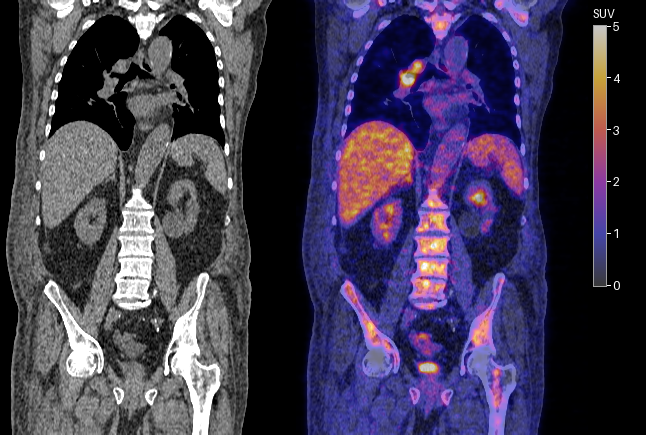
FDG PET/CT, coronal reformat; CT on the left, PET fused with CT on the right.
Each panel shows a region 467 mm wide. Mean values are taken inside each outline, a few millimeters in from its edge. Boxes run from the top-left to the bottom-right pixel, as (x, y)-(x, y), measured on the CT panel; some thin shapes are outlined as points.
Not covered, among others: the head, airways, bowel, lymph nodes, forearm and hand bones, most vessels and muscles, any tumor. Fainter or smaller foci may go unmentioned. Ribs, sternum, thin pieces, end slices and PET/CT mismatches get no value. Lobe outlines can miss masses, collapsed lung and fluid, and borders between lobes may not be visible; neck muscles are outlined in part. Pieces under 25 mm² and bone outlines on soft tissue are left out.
The plane lies in the back part of the trunk.
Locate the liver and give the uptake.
At (41, 122)-(117, 228); mean SUV 3.1.
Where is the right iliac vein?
At (104, 307)-(115, 329).
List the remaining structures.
Right iliac bone and acetabulum: outline (49, 279) (56, 283) (62, 303) (73, 317) (73, 320) (84, 332) (97, 341) (103, 358) (100, 372) (97, 370) (96, 363) (95, 366) (94, 359) (91, 359) (86, 353) (73, 353) (69, 346) (69, 337) (62, 315) (45, 293) (45, 285) (48, 284); mean SUV 2.2
Upper lobe of the right lung: (60, 15)-(137, 85); mean SUV 0.5, well below the liver
Left iliac bone and acetabulum: outline (201, 272) (206, 272) (207, 282) (195, 315) (195, 342) (197, 343) (198, 353) (195, 355) (192, 353) (180, 353) (172, 360) (171, 366) (171, 362) (169, 362) (169, 370) (165, 374) (165, 354) (173, 336) (175, 322) (177, 317) (193, 305) (196, 299) (196, 279); mean SUV 2.1
Right iliopsoas muscle: outline (114, 229) (115, 261) (117, 263) (115, 264) (113, 284) (108, 292) (103, 310) (96, 321) (94, 331) (90, 335) (84, 331) (72, 313) (69, 312) (62, 299) (62, 292) (80, 309) (85, 308) (102, 253) and (62, 382)-(76, 406); mean SUV 0.8
Right humerus: (48, 0)-(73, 8); mean SUV 0.6
Right ischiopubic ramus: (113, 386)-(122, 404); mean SUV 1.8
Right adrenal: (104, 171)-(115, 183)
Right gluteus medius: (33, 298)-(51, 363); mean SUV 0.6
Right ribs: (129, 17)-(133, 21) and (83, 21)-(93, 29) and (69, 41)-(75, 48) and (60, 56)-(66, 65) and (55, 73)-(61, 81) and (51, 90)-(56, 98) and (49, 105)-(54, 115) and (45, 124)-(49, 136) and (40, 150)-(44, 158) and (36, 180)-(39, 188) and (36, 216)-(39, 224)
Right femur: (66, 351)-(95, 376); mean SUV 0.6
Bladder: (119, 362)-(143, 372); peak above the display maximum of SUV 5
Left humerus: (216, 0)-(240, 10); mean SUV 0.7
Left gluteus medius: (204, 281)-(228, 359); mean SUV 0.5
Pulmonary artery: (166, 71)-(181, 85)
Sacrum: (118, 300)-(148, 308)
Right kidney: (74, 197)-(106, 243); mean SUV 2.3, below the liver
Left kidney: (168, 178)-(198, 230); mean SUV 1.3, below the liver
Lower lobe of the left lung: (171, 75)-(223, 147); mean SUV 0.5, well below the liver
Right scapula: (56, 6)-(72, 18) and (82, 0)-(89, 5); mean SUV 1.4
Left ischiopubic ramus: (145, 388)-(156, 404); mean SUV 1.7
Left gluteus minimus: (196, 309)-(211, 361); mean SUV 0.7
Left ribs: (186, 13)-(199, 21) and (156, 15)-(162, 21) and (206, 32)-(212, 40) and (215, 47)-(219, 55) and (217, 60)-(221, 68) and (219, 77)-(223, 87) and (218, 94)-(222, 104) and (220, 114)-(223, 126) and (224, 144)-(228, 153) and (229, 178)-(231, 186) and (224, 216)-(228, 224)
Vertebrae (parts of 8 levels): (119, 0)-(140, 10) and (148, 2)-(158, 8) and (135, 15)-(154, 33) and (140, 34)-(148, 38) and (125, 189)-(150, 207) and (119, 212)-(152, 231) and (119, 236)-(152, 256) and (116, 257)-(150, 276) and (113, 277)-(148, 299); mean SUV 3.2
Aorta: (135, 122)-(169, 185) and (149, 37)-(171, 78); mean SUV 1.5, below the liver
Spleen: (170, 135)-(226, 192); mean SUV 2.5, below the liver
Right gluteus minimus: (50, 304)-(64, 351); mean SUV 0.6
Upper lobe of the left lung: (159, 17)-(217, 76); mean SUV 0.5, well below the liver
Lower lobe of the right lung: (50, 82)-(134, 149); mean SUV 0.6, well below the liver
Left iliopsoas muscle: outline (155, 217) (172, 257) (175, 277) (173, 303) (176, 304) (179, 301) (185, 289) (193, 289) (192, 299) (185, 310) (174, 320) (170, 314) (168, 304) (163, 299) (158, 288) (155, 276) (154, 238) (156, 231) (153, 226); mean SUV 1.0
Left femur: (171, 351)-(219, 434); mean SUV 1.3
Right clavicle: (92, 0)-(97, 1)
Left atrium: (131, 97)-(155, 113); mean SUV 1.7, below the liver
Left scapula: (199, 0)-(231, 27); mean SUV 1.9
Increased uptake in or close to the left kidney lies at (179, 195)-(185, 201); peak above the display maximum of SUV 5.
A focus of increased uptake lies in the chest, right of the midline, at (105, 73)-(117, 83); peak above the display maximum of SUV 5. Focal uptake in the chest, right of the midline, at (118, 64)-(123, 66): SUV up to 4.7 here.